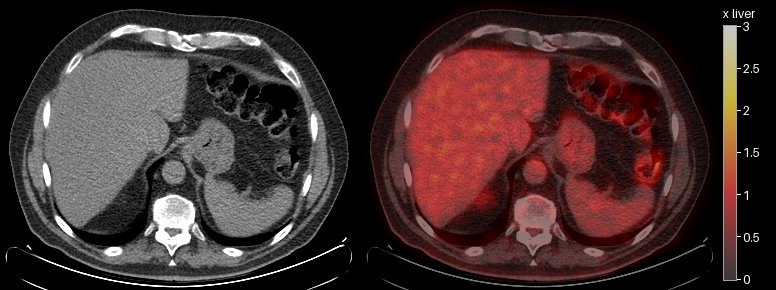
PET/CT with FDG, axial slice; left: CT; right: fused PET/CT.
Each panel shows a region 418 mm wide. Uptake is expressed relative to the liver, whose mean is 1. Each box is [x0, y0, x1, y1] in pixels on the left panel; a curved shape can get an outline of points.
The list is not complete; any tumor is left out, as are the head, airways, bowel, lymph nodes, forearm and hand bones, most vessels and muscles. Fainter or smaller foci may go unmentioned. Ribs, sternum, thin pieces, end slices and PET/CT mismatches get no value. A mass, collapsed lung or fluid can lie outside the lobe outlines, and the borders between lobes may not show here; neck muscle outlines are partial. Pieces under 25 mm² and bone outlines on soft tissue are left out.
Level of the lung bases and upper abdomen.
[{"structure": "liver", "location": "[46, 49, 189, 222]", "uptake": "mean uptake on this slice 1.0 times the whole liver's mean"}, {"structure": "left lower lobe", "location": "outline 203,224 215,234 228,238 271,237 254,244 223,244 211,237"}, {"structure": "right lower lobe", "location": "outline 146,210 143,227 133,237 121,243 96,243 76,232 93,239 124,234 137,225 and [149, 163, 157, 177]"}, {"structure": "spleen", "location": "[204, 172, 292, 234]", "uptake": "mean uptake 0.7 times the liver's"}, {"structure": "stomach", "location": "[185, 118, 234, 174]", "uptake": "mean uptake 0.8 times the liver's"}, {"structure": "aorta", "location": "[162, 161, 185, 184]", "uptake": "mean uptake 0.8 times the liver's"}, {"structure": "inferior vena cava", "location": "[145, 139, 157, 149]"}, {"structure": "left deep back muscles", "location": "[177, 247, 226, 266]", "uptake": "mean uptake 0.3 times the liver's"}, {"structure": "right deep back muscles", "location": "[125, 244, 166, 263]", "uptake": "mean uptake 0.3 times the liver's"}, {"structure": "sternum", "location": "[176, 41, 194, 51]"}, {"structure": "vertebrae (parts of two levels)", "location": "[154, 195, 193, 239] and [156, 236, 189, 254]", "uptake": "mean uptake 0.5 times the liver's"}, {"structure": "right ribs", "location": "[66, 54, 80, 73] and [44, 102, 49, 126] and [43, 164, 49, 186] and [55, 216, 73, 236] and [145, 224, 154, 234] and [105, 248, 121, 255]"}, {"structure": "left ribs", "location": "[282, 67, 299, 86] and [311, 114, 316, 140] and [302, 176, 310, 195] and [271, 225, 291, 244] and [192, 225, 204, 239] and [223, 248, 241, 255]"}]